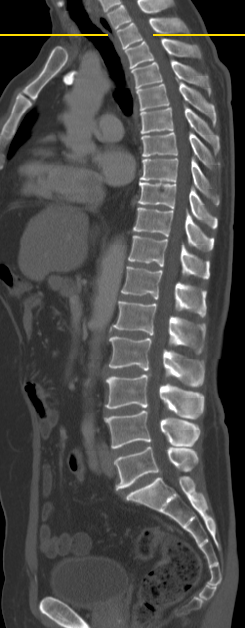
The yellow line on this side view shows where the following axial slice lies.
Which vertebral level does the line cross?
The line crosses the T2 vertebral body.
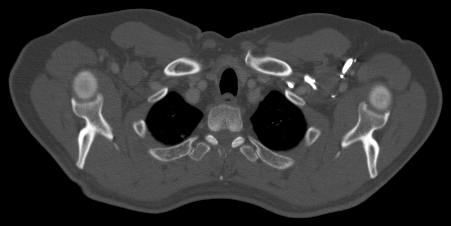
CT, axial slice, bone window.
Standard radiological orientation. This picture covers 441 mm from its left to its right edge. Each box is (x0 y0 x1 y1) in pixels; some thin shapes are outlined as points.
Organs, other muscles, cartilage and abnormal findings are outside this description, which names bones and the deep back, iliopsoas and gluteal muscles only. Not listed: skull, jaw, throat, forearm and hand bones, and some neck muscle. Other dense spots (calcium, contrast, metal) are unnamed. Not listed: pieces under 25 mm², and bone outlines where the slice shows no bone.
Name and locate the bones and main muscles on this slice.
The T2 vertebra is at (208 105 241 130). Part of T3: (190 134 217 159) and (232 136 257 161). Left 1st rib: (285 87 304 104). Left 2nd rib at (307 127 320 144). The left 3rd rib is at outline 247,136 273,153 291,157 294,160 292,166 278,169 265,162 259,157. Right 1st rib at (147 87 167 101). The right 2nd rib is at (133 119 144 136). The right 3rd rib is at (148 136 198 161). Left clavicle: (245 51 294 77). Right clavicle: (164 56 205 76). The left humerus is at (363 85 390 116). The right humerus is at (72 71 101 100). The left scapula is at (341 103 388 178). Right scapula: (71 96 113 169). Left deep back muscles: (227 153 257 178). The right deep back muscles are at (187 151 218 176).